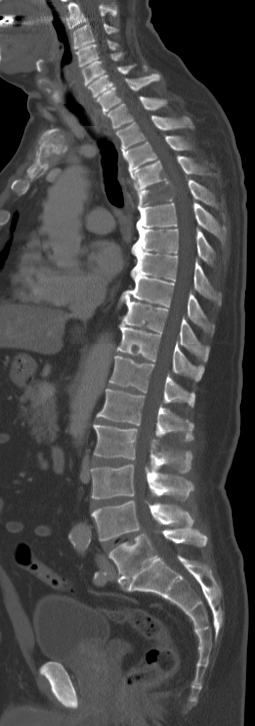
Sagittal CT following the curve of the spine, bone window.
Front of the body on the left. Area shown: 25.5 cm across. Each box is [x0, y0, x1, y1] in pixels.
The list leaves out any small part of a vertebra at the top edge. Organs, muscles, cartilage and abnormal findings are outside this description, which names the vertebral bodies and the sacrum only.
[{"structure": "C2", "location": "[66, 2, 86, 28] (with the dens)"}, {"structure": "C3", "location": "[73, 25, 92, 47]"}, {"structure": "C4", "location": "[77, 46, 97, 64]"}, {"structure": "C5", "location": "[83, 61, 103, 81]"}, {"structure": "C6", "location": "[90, 77, 109, 94]"}, {"structure": "C7", "location": "[99, 91, 117, 108]"}, {"structure": "T1", "location": "[110, 105, 131, 126]"}, {"structure": "T2", "location": "[119, 125, 144, 146]"}, {"structure": "T3", "location": "[125, 145, 154, 168]"}, {"structure": "T4", "location": "[133, 163, 164, 187]"}, {"structure": "T5", "location": "[140, 183, 173, 205]"}, {"structure": "T6", "location": "[142, 205, 176, 226]"}, {"structure": "T7", "location": "[137, 229, 178, 252]"}, {"structure": "T8", "location": "[135, 251, 177, 279]"}, {"structure": "T9", "location": "[134, 276, 173, 305]"}, {"structure": "T10", "location": "[126, 302, 167, 331]"}, {"structure": "T11", "location": "[122, 328, 159, 358]"}, {"structure": "T12", "location": "[112, 357, 151, 390]"}, {"structure": "L1", "location": "[103, 391, 144, 424]"}, {"structure": "L2", "location": "[96, 425, 136, 457]"}, {"structure": "L3", "location": "[92, 466, 133, 499]"}, {"structure": "L4", "location": "[95, 502, 138, 540]"}, {"structure": "L5", "location": "[110, 535, 153, 579]"}, {"structure": "sacrum and coccyx", "location": "[128, 554, 221, 712]"}]